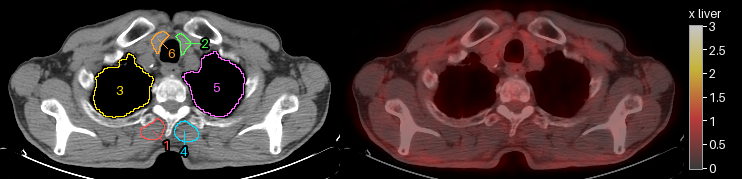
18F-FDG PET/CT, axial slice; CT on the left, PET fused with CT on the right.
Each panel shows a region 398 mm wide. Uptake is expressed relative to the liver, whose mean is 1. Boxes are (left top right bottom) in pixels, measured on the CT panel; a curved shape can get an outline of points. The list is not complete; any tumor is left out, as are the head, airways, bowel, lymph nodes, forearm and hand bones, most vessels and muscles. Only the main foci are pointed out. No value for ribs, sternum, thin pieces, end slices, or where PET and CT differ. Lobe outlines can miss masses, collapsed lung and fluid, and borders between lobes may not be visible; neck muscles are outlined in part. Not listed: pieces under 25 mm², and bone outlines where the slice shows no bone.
Lower neck and top of the chest.
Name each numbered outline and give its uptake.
1: right deep back muscles, mean uptake 0.4 times the liver's
2: left thyroid lobe
3: right upper lobe, mean uptake 0.2 times the liver's
4: left deep back muscles, mean uptake 0.4 times the liver's
5: left upper lobe, mean uptake 0.2 times the liver's
6: right thyroid lobe
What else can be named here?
Left clavicle: (186 20 222 45); mean uptake 0.3 times the liver's
Right clavicle: (116 19 151 49); mean uptake 0.4 times the liver's
Left scapula: outline 285,92 296,96 298,107 281,117 281,149 274,153 270,149 269,134 264,128 243,131 258,122; mean uptake 0.4 times the liver's
Right scapula: outline 46,98 57,99 73,121 92,134 72,131 66,139 63,152 56,153 53,150 56,119 41,109 41,102; mean uptake 0.4 times the liver's
Vertebrae (parts of two levels): (156 80 185 102) and outline 156,106 170,114 176,114 179,110 182,111 187,108 188,112 174,123 170,133 166,135 167,122 154,112 153,108 and (141 114 153 125) and (190 116 202 127); mean uptake 0.6 times the liver's
Right ribs: (104 50 121 63) and (80 71 93 88) and (152 85 156 92) and outline 86,103 109,119 125,118 154,106 135,123 111,126 93,118 86,108
Left ribs: (219 47 238 64) and (245 80 255 97) and outline 193,107 204,117 220,120 230,119 231,121 227,125 205,124 191,110